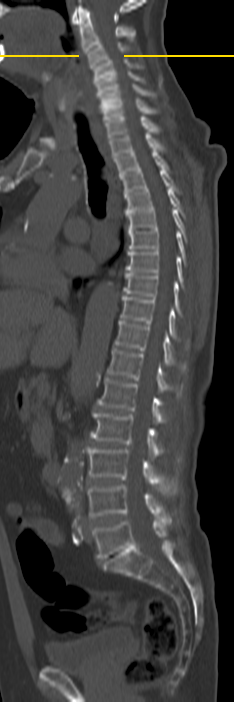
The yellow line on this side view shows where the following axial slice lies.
The line runs through the body of C3.
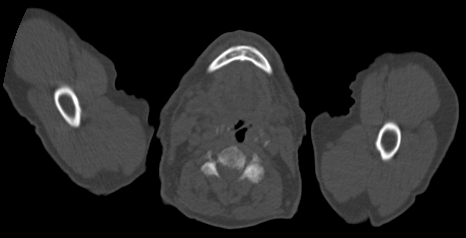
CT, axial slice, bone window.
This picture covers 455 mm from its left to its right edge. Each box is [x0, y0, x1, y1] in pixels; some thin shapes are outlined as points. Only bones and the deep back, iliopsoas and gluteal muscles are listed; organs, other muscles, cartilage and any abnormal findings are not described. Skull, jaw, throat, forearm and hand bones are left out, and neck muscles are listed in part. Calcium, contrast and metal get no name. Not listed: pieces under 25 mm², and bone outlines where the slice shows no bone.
C3 vertebra: [203, 146, 245, 177] and [241, 154, 263, 182]. Part of C4: [249, 164, 260, 169] and [201, 163, 211, 169]. Left humerus: [376, 120, 400, 162]. Right humerus: [54, 82, 81, 127].